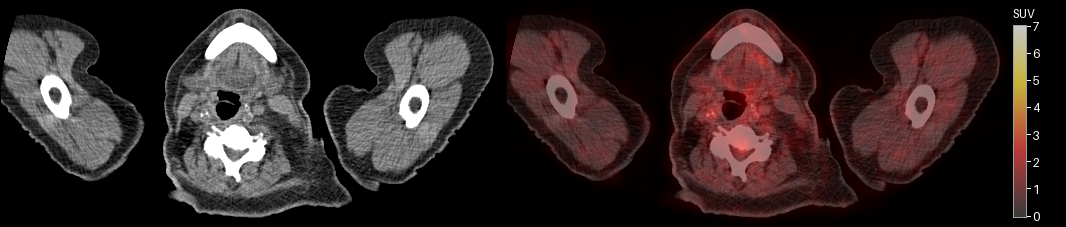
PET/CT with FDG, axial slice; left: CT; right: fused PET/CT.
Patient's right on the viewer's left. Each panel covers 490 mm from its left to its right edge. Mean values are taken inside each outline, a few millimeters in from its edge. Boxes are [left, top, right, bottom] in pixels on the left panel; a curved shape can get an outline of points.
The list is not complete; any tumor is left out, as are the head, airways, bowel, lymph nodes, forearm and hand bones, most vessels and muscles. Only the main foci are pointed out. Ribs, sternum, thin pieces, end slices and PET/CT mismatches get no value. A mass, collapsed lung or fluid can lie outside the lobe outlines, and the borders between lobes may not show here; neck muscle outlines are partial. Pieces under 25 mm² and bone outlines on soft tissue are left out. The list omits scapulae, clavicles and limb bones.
Level of the middle cervical spine.
[{"structure": "cervical vertebrae (parts of two levels)", "location": "[230, 126, 243, 130] and [204, 126, 266, 181]", "uptake": "SUVmean 1.6"}]